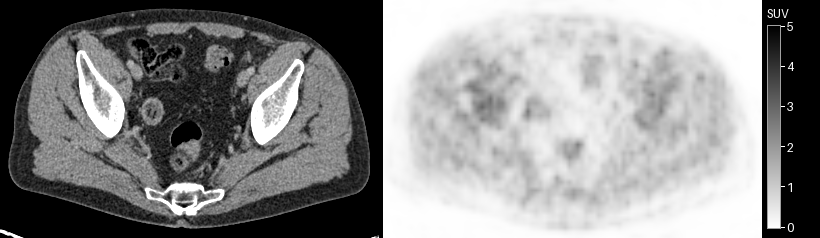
FDG PET/CT, transverse slice; CT on the left, PET in inverted gray scale on the right.
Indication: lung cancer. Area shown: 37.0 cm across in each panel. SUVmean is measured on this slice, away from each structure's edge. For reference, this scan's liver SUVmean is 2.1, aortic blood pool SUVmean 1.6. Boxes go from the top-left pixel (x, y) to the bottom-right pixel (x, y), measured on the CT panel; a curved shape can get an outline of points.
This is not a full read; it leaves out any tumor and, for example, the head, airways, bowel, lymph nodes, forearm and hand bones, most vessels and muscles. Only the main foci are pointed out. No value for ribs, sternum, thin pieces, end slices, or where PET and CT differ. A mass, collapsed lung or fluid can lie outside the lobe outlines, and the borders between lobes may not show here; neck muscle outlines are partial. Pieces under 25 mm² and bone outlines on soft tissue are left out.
Pelvis.
Outlined structures:
- Left external iliac artery: (247, 65) to (254, 74)
- Right external iliac artery: (126, 59) to (134, 67)
- Left external iliac vein: (237, 70) to (250, 86)
- Right external iliac vein: (131, 65) to (142, 80)
- Left gluteus maximus: (226, 141) to (347, 208); SUVmean about 1.0
- Right gluteus maximus: outline (35, 127) (104, 164) (128, 173) (139, 185) (145, 200) (132, 203) (108, 189) (44, 174) (37, 163); SUVmean about 1.0
- Left gluteus medius: (280, 67) to (347, 151); SUVmean about 1.1
- Right gluteus medius: (30, 55) to (74, 137); SUVmean about 1.1
- Left gluteus minimus: outline (308, 67) (316, 68) (316, 103) (302, 126) (294, 134) (284, 137) (283, 133) (300, 106); SUVmean about 1.1
- Right gluteus minimus: outline (63, 48) (71, 55) (77, 100) (94, 129) (74, 117) (58, 92) (58, 61); SUVmean about 1.4
- Left iliopsoas: (247, 44) to (299, 97); SUVmean about 1.4
- Right iliopsoas: (80, 37) to (128, 94); SUVmean about 1.3
- Left ilium: (251, 59) to (303, 143); SUVmean about 1.6
- Right ilium: (77, 50) to (123, 137); SUVmean about 1.9
- Sacrum: (146, 182) to (223, 214); SUVmean about 1.1